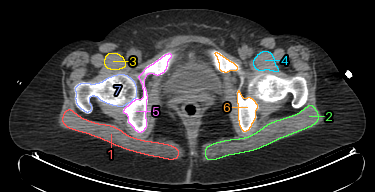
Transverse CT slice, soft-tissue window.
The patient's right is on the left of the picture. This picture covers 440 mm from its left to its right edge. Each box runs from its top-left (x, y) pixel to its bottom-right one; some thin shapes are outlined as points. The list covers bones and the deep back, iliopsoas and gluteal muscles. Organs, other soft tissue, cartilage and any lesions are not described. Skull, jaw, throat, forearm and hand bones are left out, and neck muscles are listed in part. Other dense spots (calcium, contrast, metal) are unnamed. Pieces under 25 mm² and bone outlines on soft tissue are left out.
Pelvis.
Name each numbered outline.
1: right gluteus maximus
2: left gluteus maximus
3: right iliopsoas muscle
4: left iliopsoas muscle
5: right acetabulum, superior pubic ramus and ischium
6: left pelvic bone
7: right femur
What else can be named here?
Left femur: (248, 73) to (307, 106)